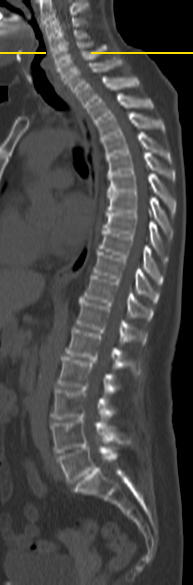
The yellow line on this side view shows where the following axial slice lies.
Level: C5.
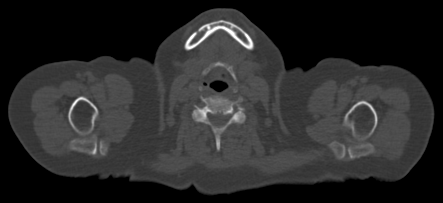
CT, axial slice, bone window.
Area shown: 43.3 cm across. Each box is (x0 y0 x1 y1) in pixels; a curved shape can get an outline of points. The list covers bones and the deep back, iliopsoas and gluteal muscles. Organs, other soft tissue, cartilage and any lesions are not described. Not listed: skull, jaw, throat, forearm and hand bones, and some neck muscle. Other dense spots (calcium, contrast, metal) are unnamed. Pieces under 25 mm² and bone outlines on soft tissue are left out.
C5 vertebra at (192 97 243 123) and (227 117 238 123). Part of C6 at (213 124 226 150) and (233 111 244 122). The left clavicle is at (329 144 345 158). The right clavicle is at (99 142 107 154). Left humerus: (342 100 377 140). The right humerus is at (68 96 98 136). Left scapula at (347 138 374 157). The right scapula is at (69 134 97 154). Left deep back muscles (part) at (225 143 238 156). Right deep back muscles (part): (190 141 203 153).